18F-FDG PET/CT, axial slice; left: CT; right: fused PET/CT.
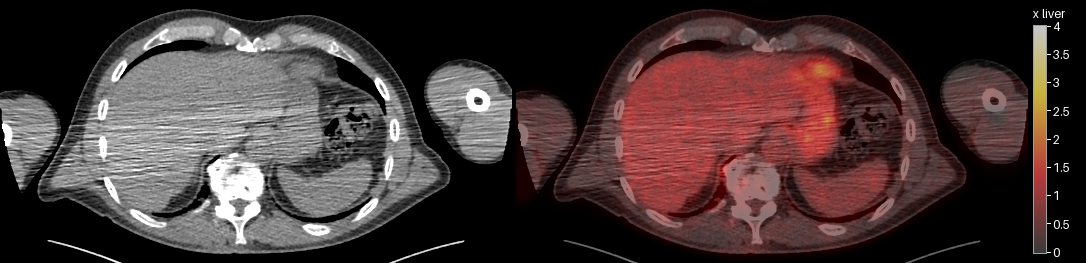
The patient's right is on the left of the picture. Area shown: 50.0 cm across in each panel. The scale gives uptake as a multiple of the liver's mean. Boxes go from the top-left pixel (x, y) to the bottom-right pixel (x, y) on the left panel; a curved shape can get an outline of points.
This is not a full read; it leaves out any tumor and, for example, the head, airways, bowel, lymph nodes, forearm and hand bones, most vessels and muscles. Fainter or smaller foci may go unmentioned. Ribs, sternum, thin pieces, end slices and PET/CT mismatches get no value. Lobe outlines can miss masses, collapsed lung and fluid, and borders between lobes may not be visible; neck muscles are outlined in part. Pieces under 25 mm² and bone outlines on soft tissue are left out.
Level of the lung bases and upper abdomen.
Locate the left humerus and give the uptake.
At (466, 89) to (489, 111); about 0.3 x liver.
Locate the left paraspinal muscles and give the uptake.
At (246, 218) to (300, 242); about 0.4 x liver.
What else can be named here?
Lower lobe of the left lung: outline (358, 205) (361, 205) (360, 208) (355, 212) (332, 221) (304, 221) (295, 216) (318, 219) (319, 217) (334, 216) and (376, 97) to (384, 112)
Vertebrae (parts of two levels): (209, 160) to (227, 191) and (232, 169) to (262, 199) and (215, 197) to (234, 211) and (244, 202) to (259, 210) and outline (255, 209) (259, 211) (249, 217) (242, 226) (242, 236) (245, 242) (235, 242) (237, 229) (227, 217) (218, 216) (217, 211) (228, 212) (234, 217) (243, 217) (246, 212)
Stomach with its contents: (275, 82) to (321, 162); about 1.4 x liver
Aorta: (245, 139) to (274, 164); about 0.8 x liver
Spleen: (278, 160) to (370, 215); about 0.8 x liver
Upper lobe of the left lung: outline (339, 59) (354, 65) (370, 79) (381, 98) (375, 98) (365, 90) (368, 89) (367, 86) (361, 83) (353, 86) (342, 78)
Left ribs: (328, 41) to (351, 60) and (375, 77) to (388, 97) and (391, 118) to (397, 139) and (386, 157) to (393, 177) and (355, 198) to (377, 219) and (304, 225) to (330, 234)
Right ribs: (144, 29) to (170, 48) and (112, 60) to (126, 80) and (98, 100) to (106, 119) and (100, 137) to (105, 156) and (104, 177) to (117, 201) and (131, 209) to (165, 227)
Right humerus: (3, 124) to (11, 143)
IVC: (206, 136) to (228, 146)
Middle lobe of the right lung: outline (175, 41) (200, 41) (206, 44) (195, 49) (153, 53) (129, 67) (146, 51)
Lower lobe of the right lung: outline (202, 186) (208, 186) (208, 193) (206, 198) (194, 208) (187, 208) (185, 212) (177, 215) (155, 215) (156, 213) (177, 213) (191, 205) (193, 199) (201, 192)
Liver: (107, 51) to (287, 210); here 1.0 times the whole liver's mean
Sternum: (237, 35) to (257, 51)
Right paraspinal muscles: (174, 217) to (233, 244); about 0.3 x liver